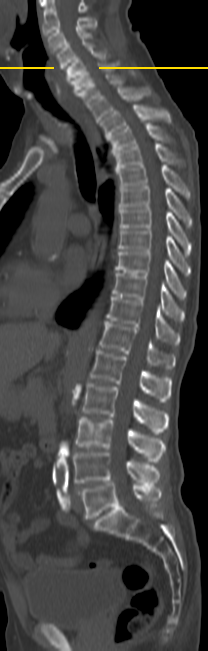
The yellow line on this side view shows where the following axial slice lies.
The line runs through the body of C5.
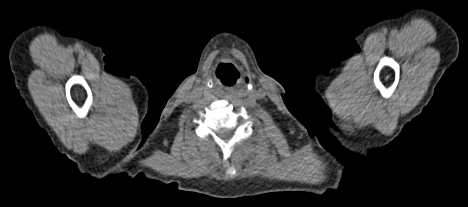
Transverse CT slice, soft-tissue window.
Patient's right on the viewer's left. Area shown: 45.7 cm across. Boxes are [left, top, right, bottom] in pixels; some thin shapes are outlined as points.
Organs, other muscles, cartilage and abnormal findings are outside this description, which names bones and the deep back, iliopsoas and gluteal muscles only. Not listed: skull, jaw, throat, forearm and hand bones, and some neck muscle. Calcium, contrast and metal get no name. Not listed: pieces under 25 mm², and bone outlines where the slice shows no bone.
The part of C4 is at [212, 100, 226, 106]. The C5 vertebra is at [194, 105, 248, 136]. The part of C6 is at outline 246,122 251,122 251,133 234,143 226,159 214,137 209,133 204,135 201,129 208,128 218,139 228,142. Left humerus at [374, 56, 399, 96]. Right humerus at [66, 74, 91, 116]. The left deep back muscles (part) are at [234, 142, 265, 170]. The right deep back muscles (part) are at [189, 146, 216, 168].